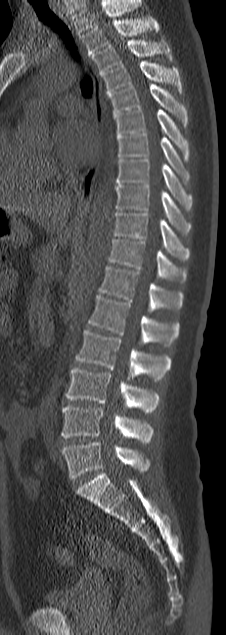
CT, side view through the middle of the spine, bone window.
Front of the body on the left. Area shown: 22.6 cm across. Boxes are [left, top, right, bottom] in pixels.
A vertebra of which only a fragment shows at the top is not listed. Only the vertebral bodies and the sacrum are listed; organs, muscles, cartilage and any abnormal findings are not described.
Vertebral levels from the top down:
C7: [67, 0, 79, 10] (only partly shown)
T1: [73, 11, 94, 29]
T2: [83, 29, 105, 49]
T3: [95, 48, 118, 69]
T4: [104, 67, 129, 90]
T5: [111, 87, 139, 111]
T6: [116, 112, 145, 133]
T7: [118, 134, 148, 156]
T8: [118, 159, 148, 182]
T9: [117, 187, 149, 210]
T10: [114, 213, 148, 238]
T11: [110, 240, 143, 266]
T12: [101, 268, 137, 299]
L1: [91, 298, 128, 332]
L2: [78, 333, 119, 366]
L3: [68, 370, 109, 401]
L4: [62, 408, 102, 437]
L5: [64, 443, 101, 477]
Sacrum and coccyx: [76, 471, 182, 622]